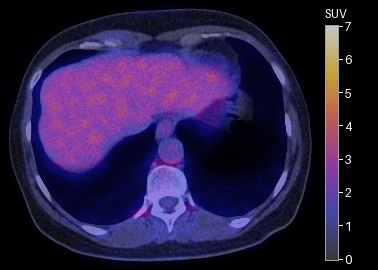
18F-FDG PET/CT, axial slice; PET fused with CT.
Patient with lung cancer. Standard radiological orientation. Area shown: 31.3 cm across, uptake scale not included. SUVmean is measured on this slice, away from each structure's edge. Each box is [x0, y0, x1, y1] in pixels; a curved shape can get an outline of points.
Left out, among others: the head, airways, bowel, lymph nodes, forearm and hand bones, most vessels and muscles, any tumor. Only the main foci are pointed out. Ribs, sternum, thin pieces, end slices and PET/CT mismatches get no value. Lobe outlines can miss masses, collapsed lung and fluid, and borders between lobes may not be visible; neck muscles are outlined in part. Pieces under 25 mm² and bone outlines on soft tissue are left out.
Level of the lung bases and upper abdomen.
Outlined structures:
- Liver: [39, 52, 223, 168]; SUVmean about 2.8
- Left lower lobe: [176, 62, 285, 216]; SUVmean about 0.4, well below the liver
- Right lower lobe: outline 46,69 49,71 38,88 35,128 46,158 62,171 86,174 97,168 118,143 154,125 152,136 157,147 146,171 143,199 122,221 112,224 81,221 53,198 42,181 33,150 32,117 33,89; SUVmean about 0.7, well below the liver
- Right middle lobe: [47, 51, 92, 70]
- Left upper lobe: [227, 38, 265, 70]
- Aorta: [158, 139, 183, 162]; SUVmean about 1.8, below the liver
- Inferior vena cava: [121, 120, 148, 134]; SUVmean about 1.9, below the liver
- Left deep back muscles: [175, 214, 226, 241]; SUVmean about 1.1
- Right deep back muscles: [110, 219, 165, 244]; SUVmean about 1.1
- Vertebrae (parts of two levels): [147, 166, 185, 210] and [176, 200, 185, 208] and [152, 209, 183, 230]
- Right ribs: [30, 71, 40, 88] and [27, 123, 31, 141] and [36, 175, 51, 201] and [135, 196, 150, 216] and [83, 226, 106, 233]
- Left ribs: [272, 66, 285, 84] and [286, 114, 289, 136] and [273, 172, 286, 196] and [186, 195, 192, 204] and [230, 219, 248, 227]